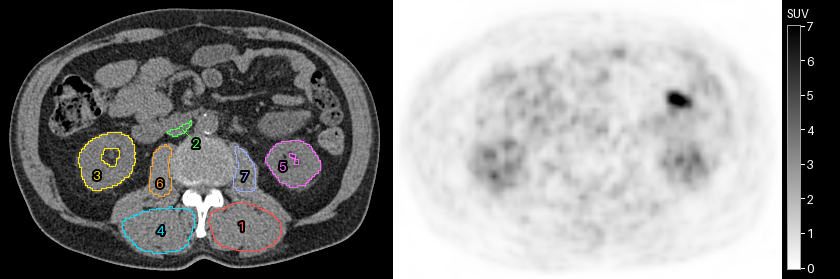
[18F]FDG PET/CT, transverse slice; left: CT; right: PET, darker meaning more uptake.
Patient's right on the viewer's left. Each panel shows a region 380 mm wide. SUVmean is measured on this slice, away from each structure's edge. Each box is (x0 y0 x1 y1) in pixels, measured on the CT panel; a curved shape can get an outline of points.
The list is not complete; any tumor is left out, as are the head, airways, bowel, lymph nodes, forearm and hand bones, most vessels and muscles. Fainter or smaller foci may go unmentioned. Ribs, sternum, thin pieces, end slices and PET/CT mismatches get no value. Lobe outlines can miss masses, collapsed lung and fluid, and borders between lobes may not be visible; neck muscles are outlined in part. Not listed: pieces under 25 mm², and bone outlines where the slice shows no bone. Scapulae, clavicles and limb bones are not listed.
The slice passes through the abdomen.
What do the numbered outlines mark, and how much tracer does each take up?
1: left deep back muscles, SUVmean about 0.9
2: inferior vena cava
3: right kidney, SUVmean about 2.6
4: right deep back muscles, SUVmean about 0.8
5: left kidney, SUVmean about 2.5
6: right psoas, SUVmean about 1.1
7: left psoas, SUVmean about 1.0
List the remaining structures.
Aorta: (196 112 217 133); SUVmean about 1.7
Vertebrae (parts of two levels): (182 191 189 205) and (213 191 221 205) and (189 194 218 236)
On PET there is increased uptake at (99 173 103 178), in or next to the right kidney (peak SUV 4.8 in this picture).
Further areas of uptake in the abdomen or pelvis: (274 92 297 107); peak over SUV 7, where the scale ends.